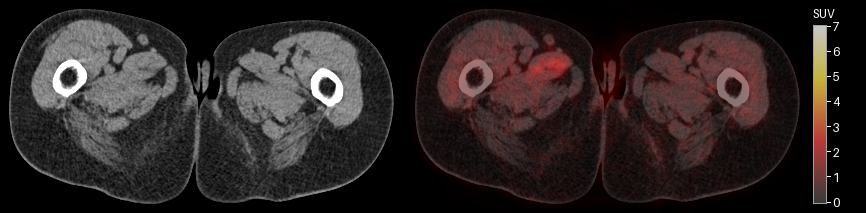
18F-FDG PET/CT, axial slice; left: CT; right: fused PET/CT.
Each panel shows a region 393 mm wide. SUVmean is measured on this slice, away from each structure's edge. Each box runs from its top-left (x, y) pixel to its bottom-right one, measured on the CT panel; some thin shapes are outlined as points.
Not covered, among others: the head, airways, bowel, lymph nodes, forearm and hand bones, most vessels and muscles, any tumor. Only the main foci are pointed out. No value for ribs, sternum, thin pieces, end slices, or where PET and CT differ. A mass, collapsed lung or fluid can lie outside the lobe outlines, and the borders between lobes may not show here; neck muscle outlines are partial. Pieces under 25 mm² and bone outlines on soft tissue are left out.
Upper thighs.
Anatomy and uptake:
- Left gluteus maximus: (277, 123) to (312, 163); SUVmean about 0.4
- Right gluteus maximus: (68, 113) to (113, 157); SUVmean about 0.4
- Left femur: (311, 68) to (342, 106); SUVmean about 0.5
- Right femur: (53, 59) to (86, 96); SUVmean about 0.6